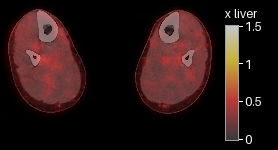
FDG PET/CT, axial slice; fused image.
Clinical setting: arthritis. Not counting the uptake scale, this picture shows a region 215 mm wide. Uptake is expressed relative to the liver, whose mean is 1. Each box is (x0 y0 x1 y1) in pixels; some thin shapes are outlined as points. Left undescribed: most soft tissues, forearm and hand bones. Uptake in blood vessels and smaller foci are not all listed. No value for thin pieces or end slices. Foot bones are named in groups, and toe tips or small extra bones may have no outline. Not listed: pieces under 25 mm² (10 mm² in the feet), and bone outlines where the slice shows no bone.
Lower legs.
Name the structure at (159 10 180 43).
Left tibia, mean uptake 0.1 times the liver's.
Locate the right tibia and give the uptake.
At (36 9 57 42); mean uptake 0.1 times the liver's.
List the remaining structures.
Left fibula: (182 49 193 65)
Right fibula: (27 49 40 65)